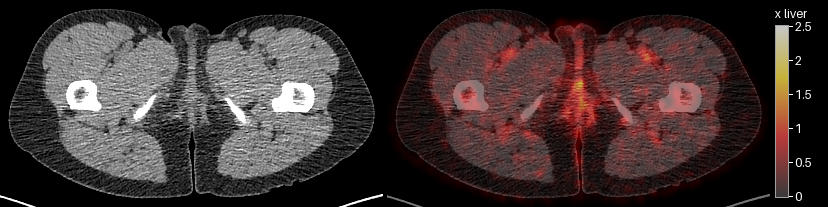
[18F]FDG PET/CT, axial slice; left: CT; right: fused PET/CT.
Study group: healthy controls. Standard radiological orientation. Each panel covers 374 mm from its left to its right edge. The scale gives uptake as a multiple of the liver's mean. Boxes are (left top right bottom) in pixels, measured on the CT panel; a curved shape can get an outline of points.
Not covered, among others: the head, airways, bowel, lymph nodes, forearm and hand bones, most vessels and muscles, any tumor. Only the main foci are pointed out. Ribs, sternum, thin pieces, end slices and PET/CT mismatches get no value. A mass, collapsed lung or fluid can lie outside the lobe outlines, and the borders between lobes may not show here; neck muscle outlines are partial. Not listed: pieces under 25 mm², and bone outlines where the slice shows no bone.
The slice passes through the pelvis.
[{"structure": "left gluteus maximus", "location": "(221 117 329 176)", "uptake": "about 0.2 x liver"}, {"structure": "right gluteus maximus", "location": "(59 120 163 179)", "uptake": "about 0.2 x liver"}, {"structure": "left ischiopubic ramus and ischium", "location": "(224 95 251 125)"}, {"structure": "right ischiopubic ramus and ischium", "location": "(132 93 155 120)"}, {"structure": "left femur", "location": "(272 82 314 112)", "uptake": "about 0.5 x liver"}, {"structure": "right femur", "location": "(66 80 101 111)", "uptake": "about 0.5 x liver"}]